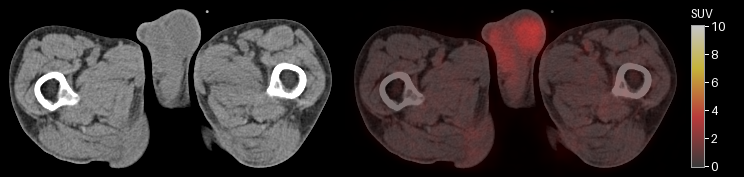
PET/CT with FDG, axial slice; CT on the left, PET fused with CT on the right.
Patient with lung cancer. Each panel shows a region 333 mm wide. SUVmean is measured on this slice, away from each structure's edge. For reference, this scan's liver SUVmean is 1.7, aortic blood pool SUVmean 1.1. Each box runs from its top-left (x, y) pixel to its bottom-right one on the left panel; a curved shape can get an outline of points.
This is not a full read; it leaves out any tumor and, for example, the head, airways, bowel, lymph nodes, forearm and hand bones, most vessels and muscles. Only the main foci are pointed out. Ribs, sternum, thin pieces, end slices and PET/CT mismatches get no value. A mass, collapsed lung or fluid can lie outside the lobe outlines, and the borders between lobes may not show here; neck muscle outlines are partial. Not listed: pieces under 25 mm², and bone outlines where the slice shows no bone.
Level of the upper thighs, below the pelvic bones.
[{"structure": "left gluteus maximus", "location": "(249, 119) to (294, 150)", "uptake": "SUVmean 0.6"}, {"structure": "right gluteus maximus", "location": "(43, 125) to (111, 153)", "uptake": "SUVmean 0.6"}, {"structure": "left femur", "location": "(266, 63) to (306, 98)", "uptake": "SUVmean 0.6"}, {"structure": "right femur", "location": "(34, 72) to (79, 110)", "uptake": "SUVmean 0.4"}]